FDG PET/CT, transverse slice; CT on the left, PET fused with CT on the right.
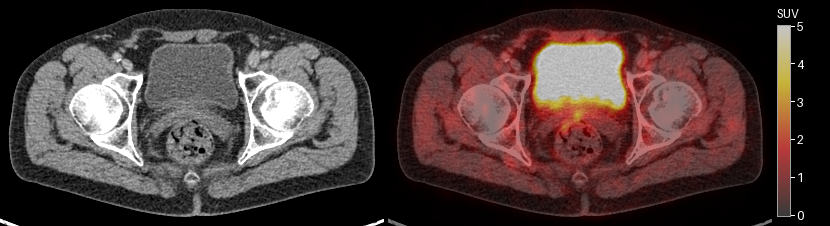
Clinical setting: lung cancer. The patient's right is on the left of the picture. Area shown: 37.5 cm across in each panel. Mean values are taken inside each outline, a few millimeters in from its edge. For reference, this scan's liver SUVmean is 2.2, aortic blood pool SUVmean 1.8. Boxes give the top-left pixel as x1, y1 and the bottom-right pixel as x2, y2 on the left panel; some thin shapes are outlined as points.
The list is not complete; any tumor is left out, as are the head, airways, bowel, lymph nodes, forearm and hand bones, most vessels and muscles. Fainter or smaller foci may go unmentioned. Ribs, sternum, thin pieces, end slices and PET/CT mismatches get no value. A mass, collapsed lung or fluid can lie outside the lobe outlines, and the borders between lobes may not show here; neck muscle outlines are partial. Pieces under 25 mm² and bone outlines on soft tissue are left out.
Pelvic level.
Anatomy and uptake:
Urinary bladder: x1=145 y1=44 x2=237 y2=108; peak above SUV 5, the top of the scale
Left external iliac or femoral artery: x1=260 y1=51 x2=268 y2=57
Right external iliac or femoral artery: x1=112 y1=52 x2=120 y2=60
Left external iliac or femoral vein: x1=248 y1=54 x2=259 y2=66
Right external iliac or femoral vein: x1=121 y1=58 x2=133 y2=70
Left gluteus maximus: outline 346,141 351,143 350,156 336,167 260,183 228,196 212,193 211,184 217,178 233,177 302,149 341,146; SUVmean 0.7
Right gluteus maximus: outline 34,143 48,151 94,155 118,168 165,181 170,186 170,193 167,196 143,193 117,183 49,167 34,159; SUVmean 0.7
Left gluteus medius: x1=318 y1=84 x2=351 y2=145; SUVmean 1.0
Right gluteus medius: x1=26 y1=86 x2=59 y2=148; SUVmean 1.0
Left gluteus minimus: outline 323,75 331,83 330,110 321,126 308,136 303,132 320,105; SUVmean 0.9
Right gluteus minimus: outline 55,101 59,104 68,125 82,139 69,139 60,133 51,113; SUVmean 1.1
Left iliopsoas: x1=265 y1=47 x2=305 y2=74; SUVmean 0.8
Right iliopsoas: x1=75 y1=47 x2=114 y2=74; SUVmean 0.9
Left hip bone around the acetabulum: x1=238 y1=71 x2=291 y2=163; SUVmean 1.0
Right hip bone around the acetabulum: x1=91 y1=72 x2=142 y2=162; SUVmean 1.0
Coccyx or lowest sacrum: x1=188 y1=172 x2=194 y2=182
Left femur: x1=260 y1=79 x2=313 y2=131; SUVmean 0.5
Right femur: x1=69 y1=83 x2=122 y2=134; SUVmean 0.6